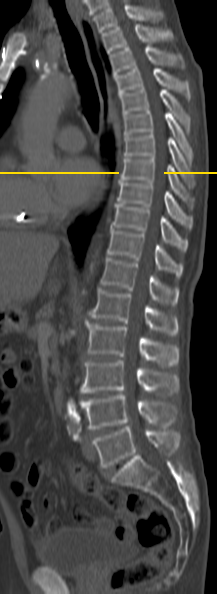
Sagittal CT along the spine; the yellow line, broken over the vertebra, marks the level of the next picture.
Level: T8.
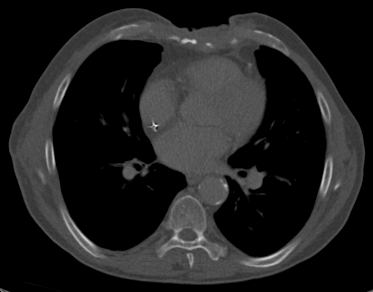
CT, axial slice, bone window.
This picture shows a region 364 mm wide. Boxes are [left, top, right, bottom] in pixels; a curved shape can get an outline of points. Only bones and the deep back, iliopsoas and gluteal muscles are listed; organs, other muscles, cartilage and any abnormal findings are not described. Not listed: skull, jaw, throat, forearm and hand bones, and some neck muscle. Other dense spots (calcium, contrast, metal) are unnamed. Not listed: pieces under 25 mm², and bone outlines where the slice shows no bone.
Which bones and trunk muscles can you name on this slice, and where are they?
Part of T7 at [186, 252, 193, 264]. T8 at [157, 196, 221, 260]. Left rib 5: [274, 38, 288, 55]. Left rib 6 at [319, 92, 330, 124]. Left rib 7: [320, 156, 331, 197]. Left rib 8: outline 294,242 290,252 278,263 268,266 249,266 240,263 243,259 274,255. Right rib 6 at [52, 76, 68, 109]. The right rib 7 is at [46, 141, 54, 174]. Right rib 8 at outline 61,210 65,210 74,226 105,257 95,257 78,243 69,231. The left scapula is at [335, 181, 340, 188]. Right scapula: [39, 171, 43, 180]. Left paraspinal muscles: [195, 252, 234, 274]. Right paraspinal muscles at [137, 250, 185, 269].